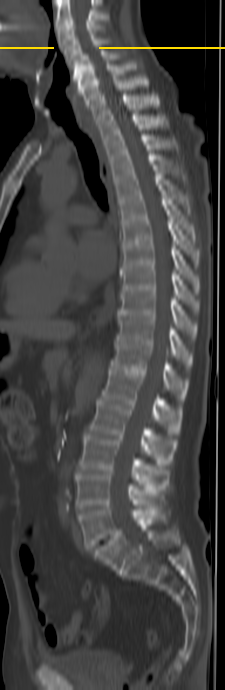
The yellow line on this side view shows where the following axial slice lies.
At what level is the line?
The line runs through the body of C4.
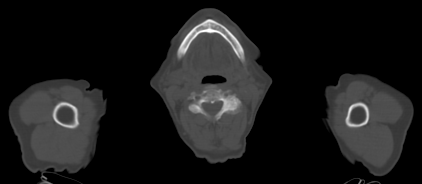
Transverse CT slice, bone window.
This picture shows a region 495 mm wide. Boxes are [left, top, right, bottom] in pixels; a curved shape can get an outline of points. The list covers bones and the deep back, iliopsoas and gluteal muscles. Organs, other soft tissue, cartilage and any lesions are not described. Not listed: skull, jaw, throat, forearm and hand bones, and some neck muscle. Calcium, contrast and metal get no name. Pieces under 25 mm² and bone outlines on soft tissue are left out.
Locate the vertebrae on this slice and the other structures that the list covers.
Anatomy:
Part of C3: [208, 85, 213, 88]
C4: [188, 90, 240, 119]
Left humerus: [345, 101, 369, 127]
Right humerus: [52, 101, 78, 128]